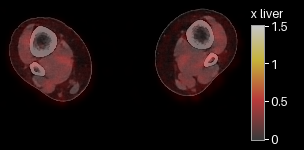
PET/CT with FDG, transverse slice; PET fused with CT.
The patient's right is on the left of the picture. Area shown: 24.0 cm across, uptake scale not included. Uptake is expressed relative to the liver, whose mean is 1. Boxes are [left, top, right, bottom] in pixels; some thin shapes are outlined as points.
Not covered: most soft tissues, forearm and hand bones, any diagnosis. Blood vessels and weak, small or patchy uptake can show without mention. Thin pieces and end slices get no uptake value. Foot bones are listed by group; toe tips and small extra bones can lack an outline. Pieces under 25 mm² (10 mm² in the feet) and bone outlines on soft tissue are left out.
The slice passes through the lower legs.
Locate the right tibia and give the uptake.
At [29, 26, 56, 58]; about 0.1 x liver.
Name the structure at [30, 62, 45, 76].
Right fibula.
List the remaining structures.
Left fibula: [204, 52, 217, 67]
Left tibia: [187, 20, 214, 48]; about 0.1 x liver